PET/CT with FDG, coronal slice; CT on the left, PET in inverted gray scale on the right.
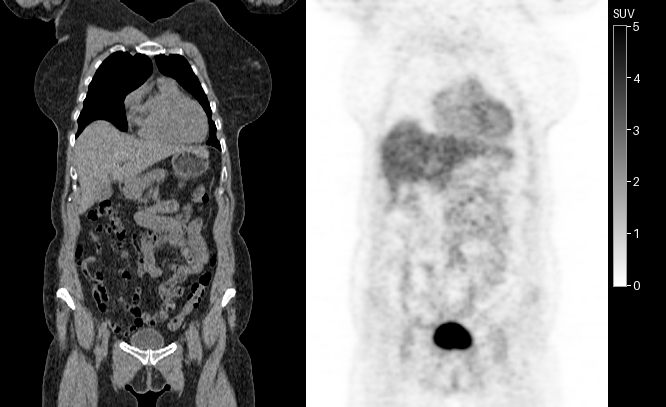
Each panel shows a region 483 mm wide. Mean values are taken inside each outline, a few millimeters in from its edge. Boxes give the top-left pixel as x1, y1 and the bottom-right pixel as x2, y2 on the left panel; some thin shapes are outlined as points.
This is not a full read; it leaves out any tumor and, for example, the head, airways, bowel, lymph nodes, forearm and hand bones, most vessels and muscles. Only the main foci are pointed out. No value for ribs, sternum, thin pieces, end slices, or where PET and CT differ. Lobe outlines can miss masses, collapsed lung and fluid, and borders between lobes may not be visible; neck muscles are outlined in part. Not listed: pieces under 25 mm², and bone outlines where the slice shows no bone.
The plane lies in the front part of the trunk.
[{"structure": "urinary bladder", "location": "x1=130 y1=328 x2=163 y2=348", "uptake": "peak over SUV 5, where the scale ends"}, {"structure": "gallbladder", "location": "x1=95 y1=182 x2=111 y2=202", "uptake": "SUVmean about 1.4, below the liver"}, {"structure": "liver", "location": "x1=74 y1=120 x2=192 y2=213", "uptake": "SUVmean about 2.6"}, {"structure": "left lower lobe", "location": "x1=217 y1=144 x2=219 y2=147"}, {"structure": "right lower lobe", "location": "x1=76 y1=128 x2=83 y2=136"}, {"structure": "right middle lobe", "location": "x1=78 y1=86 x2=132 y2=130", "uptake": "SUVmean about 0.4, well below the liver"}, {"structure": "left upper lobe", "location": "outline 157,54 163,54 164,56 178,54 186,60 192,69 209,103 210,117 214,122 215,128 214,136 219,143 217,145 207,142 210,138 210,120 201,103 175,78 161,72 157,65", "uptake": "SUVmean about 0.4, well below the liver"}, {"structure": "right upper lobe", "location": "x1=89 y1=51 x2=151 y2=89", "uptake": "SUVmean about 0.4, well below the liver"}, {"structure": "pancreas", "location": "x1=145 y1=188 x2=158 y2=196 and x1=179 y1=182 x2=182 y2=185"}, {"structure": "stomach", "location": "x1=171 y1=148 x2=207 y2=177 and x1=125 y1=169 x2=163 y2=198", "uptake": "SUVmean about 1.5, below the liver"}, {"structure": "myocardium", "location": "x1=170 y1=98 x2=207 y2=142", "uptake": "SUVmean about 2.4, similar to the liver"}, {"structure": "right atrium", "location": "x1=125 y1=88 x2=143 y2=123", "uptake": "SUVmean about 1.6, below the liver"}, {"structure": "left ventricle", "location": "x1=182 y1=105 x2=204 y2=140", "uptake": "SUVmean about 1.9, below the liver"}, {"structure": "right ventricle", "location": "x1=138 y1=81 x2=183 y2=142", "uptake": "SUVmean about 1.7, below the liver"}, {"structure": "left external iliac or femoral artery", "location": "outline 189,323 192,323 195,326 197,337 200,341 200,357 198,357 196,353 196,339 194,338 189,327"}, {"structure": "right external iliac or femoral artery", "location": "x1=98 y1=321 x2=106 y2=335"}, {"structure": "right femoral artery", "location": "x1=94 y1=345 x2=99 y2=355"}, {"structure": "left external iliac or femoral vein", "location": "x1=185 y1=328 x2=195 y2=355", "uptake": "SUVmean about 1.3, below the liver"}, {"structure": "right external iliac or femoral vein", "location": "x1=101 y1=328 x2=109 y2=352"}, {"structure": "pulmonary artery", "location": "x1=160 y1=79 x2=172 y2=82"}, {"structure": "left iliopsoas", "location": "x1=201 y1=298 x2=218 y2=346", "uptake": "SUVmean about 0.8"}, {"structure": "right iliopsoas", "location": "x1=75 y1=304 x2=95 y2=348", "uptake": "SUVmean about 0.8"}, {"structure": "left pubic bone", "location": "x1=149 y1=343 x2=176 y2=365", "uptake": "SUVmean about 1.5"}, {"structure": "left ilium", "location": "x1=221 y1=287 x2=235 y2=307", "uptake": "SUVmean about 1.1"}, {"structure": "right pubic bone", "location": "outline 120,341 124,341 140,351 146,351 148,353 146,363 144,365 132,353 122,350 119,346", "uptake": "SUVmean about 1.5"}, {"structure": "right ilium", "location": "x1=56 y1=287 x2=74 y2=308", "uptake": "SUVmean about 1.0"}, {"structure": "sternum", "location": "x1=137 y1=41 x2=162 y2=53"}, {"structure": "right ribs", "location": "x1=110 y1=45 x2=122 y2=52 and x1=95 y1=60 x2=99 y2=68 and x1=84 y1=77 x2=90 y2=85 and x1=79 y1=94 x2=85 y2=100 and x1=73 y1=111 x2=79 y2=119 and x1=70 y1=135 x2=73 y2=143 and x1=70 y1=167 x2=75 y2=177"}, {"structure": "left ribs", "location": "x1=179 y1=49 x2=181 y2=53 and x1=192 y1=66 x2=196 y2=72 and x1=202 y1=84 x2=207 y2=93 and x1=210 y1=103 x2=214 y2=112 and x1=215 y1=120 x2=220 y2=128 and x1=220 y1=139 x2=224 y2=151 and x1=222 y1=167 x2=226 y2=177"}]